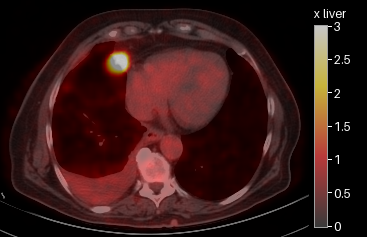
18F-FDG PET/CT, axial slice; fused image.
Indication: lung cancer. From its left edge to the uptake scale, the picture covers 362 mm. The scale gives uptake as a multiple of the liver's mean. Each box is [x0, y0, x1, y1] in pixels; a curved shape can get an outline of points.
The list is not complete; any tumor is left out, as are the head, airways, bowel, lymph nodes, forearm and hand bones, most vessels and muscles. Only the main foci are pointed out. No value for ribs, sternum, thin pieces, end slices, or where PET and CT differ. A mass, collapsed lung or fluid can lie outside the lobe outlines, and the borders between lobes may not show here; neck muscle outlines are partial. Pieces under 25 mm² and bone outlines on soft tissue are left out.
The slice passes through the chest.
[{"structure": "left lower lobe", "location": "[176, 71, 267, 198]", "uptake": "mean uptake 0.3 times the liver's"}, {"structure": "right lower lobe", "location": "[53, 89, 144, 177]", "uptake": "mean uptake 0.4 times the liver's"}, {"structure": "right middle lobe", "location": "[61, 42, 125, 104]", "uptake": "mean uptake 0.3 times the liver's"}, {"structure": "left upper lobe", "location": "[227, 50, 254, 74]"}, {"structure": "myocardium", "location": "outline 209,54 220,57 227,68 225,94 217,110 206,122 197,126 183,125 172,114 168,97", "uptake": "mean uptake 0.4 times the liver's"}, {"structure": "right atrium", "location": "[126, 70, 162, 113]", "uptake": "mean uptake 0.8 times the liver's"}, {"structure": "left ventricle", "location": "[178, 61, 222, 115]", "uptake": "mean uptake 0.6 times the liver's"}, {"structure": "right ventricle", "location": "[143, 48, 208, 97]", "uptake": "mean uptake 0.7 times the liver's"}, {"structure": "aorta", "location": "[160, 134, 182, 159]", "uptake": "mean uptake 0.8 times the liver's"}, {"structure": "inferior vena cava", "location": "[127, 102, 152, 119]"}, {"structure": "left deep back muscles", "location": "[161, 197, 200, 212]", "uptake": "mean uptake 0.3 times the liver's"}, {"structure": "right deep back muscles", "location": "[119, 199, 153, 215]", "uptake": "mean uptake 0.4 times the liver's"}, {"structure": "vertebrae (parts of two levels)", "location": "[139, 153, 173, 192] and [141, 184, 151, 192] and [140, 191, 173, 205]"}, {"structure": "right ribs", "location": "[49, 79, 59, 109] and [47, 125, 52, 149] and [55, 166, 70, 194] and [135, 180, 141, 190] and [92, 207, 110, 212]"}, {"structure": "left ribs", "location": "[242, 53, 258, 72] and [268, 98, 273, 116] and [263, 133, 270, 155] and [171, 178, 188, 196] and [220, 187, 248, 204]"}]
Focal uptake in the chest, right of the midline, next to the right middle lobe, at [106, 51, 129, 74]: peak above 3 times the liver's mean, the top of the scale.